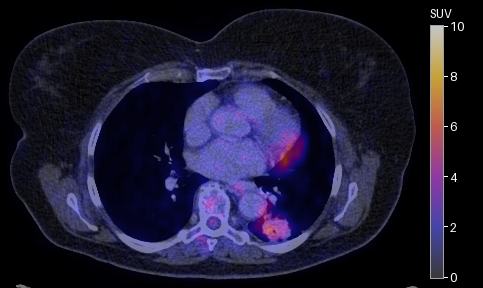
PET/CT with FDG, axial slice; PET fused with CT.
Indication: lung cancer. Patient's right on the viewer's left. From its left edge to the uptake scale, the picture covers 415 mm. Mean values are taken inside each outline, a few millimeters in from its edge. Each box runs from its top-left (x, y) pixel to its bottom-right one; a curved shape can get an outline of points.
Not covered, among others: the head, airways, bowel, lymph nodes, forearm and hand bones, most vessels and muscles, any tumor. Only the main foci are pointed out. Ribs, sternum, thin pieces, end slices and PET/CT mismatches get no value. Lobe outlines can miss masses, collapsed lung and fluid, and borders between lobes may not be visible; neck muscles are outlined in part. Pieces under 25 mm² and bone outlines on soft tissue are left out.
The slice passes through the chest.
[{"structure": "left lower lobe", "location": "outline (260, 176) (265, 176) (269, 183) (286, 192) (323, 206) (316, 219) (310, 225) (305, 219) (295, 218) (294, 207) (283, 202) (278, 190) (257, 185) (255, 179)"}, {"structure": "right lower lobe", "location": "(98, 175) to (205, 242)", "uptake": "SUVmean about 0.7"}, {"structure": "right middle lobe", "location": "(95, 81) to (217, 188)", "uptake": "SUVmean about 0.5"}, {"structure": "left upper lobe", "location": "(264, 79) to (333, 205)", "uptake": "SUVmean about 0.9"}, {"structure": "right upper lobe", "location": "(130, 81) to (208, 97)"}, {"structure": "myocardium", "location": "(251, 107) to (300, 158)", "uptake": "SUVmean about 2.3"}, {"structure": "left atrium", "location": "(197, 141) to (262, 180)", "uptake": "SUVmean about 1.9"}, {"structure": "right atrium", "location": "(183, 98) to (211, 143)", "uptake": "SUVmean about 1.6"}, {"structure": "left ventricle", "location": "(269, 124) to (283, 142)"}, {"structure": "right ventricle", "location": "(224, 86) to (277, 118)", "uptake": "SUVmean about 1.6"}, {"structure": "aorta", "location": "(211, 110) to (243, 135) and (238, 193) to (265, 219)", "uptake": "SUVmean about 1.9"}, {"structure": "left deep back muscles", "location": "(215, 238) to (256, 260)", "uptake": "SUVmean about 1.2"}, {"structure": "right deep back muscles", "location": "(172, 238) to (206, 257)", "uptake": "SUVmean about 1.6"}, {"structure": "left scapula", "location": "(336, 183) to (357, 219)"}, {"structure": "right scapula", "location": "(67, 193) to (96, 229)"}, {"structure": "sternum", "location": "(194, 68) to (226, 81)"}, {"structure": "vertebrae (parts of two levels)", "location": "(183, 186) to (243, 243) and (207, 238) to (216, 249)", "uptake": "SUVmean about 2.5"}, {"structure": "right ribs", "location": "(89, 122) to (100, 156) and (87, 176) to (100, 206) and (192, 215) to (197, 223) and outline (186, 228) (189, 228) (179, 242) (156, 251) (140, 251) (127, 245) (118, 235) (120, 233) (143, 243) (161, 243) (174, 238)"}, {"structure": "left ribs", "location": "(271, 72) to (277, 77) and (317, 107) to (334, 137) and (331, 165) to (340, 196) and (231, 217) to (235, 223) and outline (240, 231) (245, 232) (255, 242) (271, 246) (294, 240) (304, 233) (309, 232) (309, 234) (294, 248) (277, 252) (248, 243)"}]
Focal uptake in the chest, left of the midline, next to the aorta, at (256, 207) to (287, 238): peak SUV 5.7 in this picture.